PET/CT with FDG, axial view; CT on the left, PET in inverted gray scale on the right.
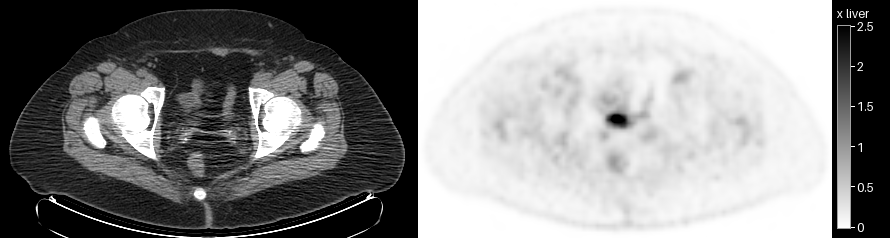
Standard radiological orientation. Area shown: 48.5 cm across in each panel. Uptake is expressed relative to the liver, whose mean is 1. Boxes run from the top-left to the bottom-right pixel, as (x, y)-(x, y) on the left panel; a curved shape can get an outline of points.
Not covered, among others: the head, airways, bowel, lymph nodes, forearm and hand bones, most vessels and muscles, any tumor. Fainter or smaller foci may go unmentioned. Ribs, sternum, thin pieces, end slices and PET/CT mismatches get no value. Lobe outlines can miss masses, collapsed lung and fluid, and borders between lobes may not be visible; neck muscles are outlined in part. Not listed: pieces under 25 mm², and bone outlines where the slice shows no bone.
Pelvis.
The left external iliac or femoral artery is at (262, 73)-(271, 79). The right external iliac or femoral artery is at (137, 70)-(146, 76). The left external iliac or femoral vein is at (251, 75)-(263, 86). Right external iliac or femoral vein at (146, 74)-(157, 84). The left gluteus maximus is at outline (334, 143) (341, 145) (341, 154) (325, 169) (272, 184) (243, 197) (233, 198) (225, 193) (227, 185) (260, 167) (304, 158), mean uptake 0.2 times the liver's. Right gluteus maximus outline (73, 140) (96, 153) (148, 168) (177, 189) (178, 199) (169, 199) (130, 181) (86, 167) (68, 150): mean uptake 0.3 times the liver's. The right gluteus medius is at (67, 110)-(84, 137), mean uptake 0.5 times the liver's. Left iliopsoas (264, 70)-(301, 93): mean uptake 0.2 times the liver's. Right iliopsoas (109, 69)-(142, 89): mean uptake 0.3 times the liver's. Left hip bone around the acetabulum, (249, 88)-(287, 158), mean uptake 0.3 times the liver's. The right hip bone around the acetabulum is at (124, 88)-(163, 158), mean uptake 0.5 times the liver's. The coccyx or lowest sacrum is at (194, 189)-(205, 198). Left femur, (263, 97)-(301, 137) and (302, 124)-(323, 150), mean uptake 0.2 times the liver's. Right femur, (111, 94)-(149, 133) and (84, 117)-(104, 147), mean uptake 0.3 times the liver's.
There is increased uptake at (191, 114)-(207, 124) (peak above 2.5 times the liver's mean, the top of the scale).